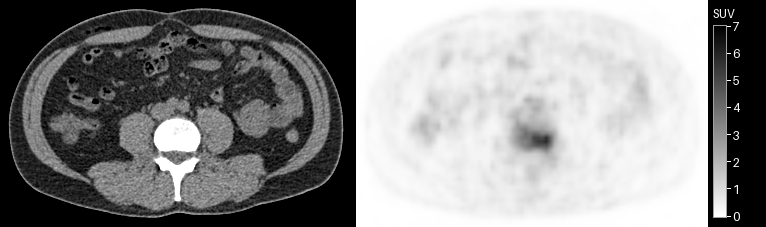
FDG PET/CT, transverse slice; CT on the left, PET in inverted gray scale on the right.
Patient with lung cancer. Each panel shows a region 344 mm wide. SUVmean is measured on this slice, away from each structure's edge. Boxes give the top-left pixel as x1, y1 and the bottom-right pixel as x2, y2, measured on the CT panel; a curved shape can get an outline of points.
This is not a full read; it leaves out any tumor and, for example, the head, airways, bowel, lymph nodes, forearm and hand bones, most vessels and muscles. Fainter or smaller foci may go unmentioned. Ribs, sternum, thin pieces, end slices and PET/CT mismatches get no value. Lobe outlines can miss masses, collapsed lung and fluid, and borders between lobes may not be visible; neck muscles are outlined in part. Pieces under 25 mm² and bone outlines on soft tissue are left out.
The slice passes through the abdomen.
Left common iliac artery at x1=178 y1=100 x2=189 y2=111. Right common iliac artery: x1=167 y1=97 x2=177 y2=107. Inferior vena cava: x1=152 y1=103 x2=169 y2=118. Left deep back muscles, x1=184 y1=166 x2=254 y2=205, SUVmean 0.5. Right deep back muscles, x1=101 y1=169 x2=172 y2=207, SUVmean 0.6. Left psoas x1=198 y1=109 x2=231 y2=151: SUVmean 0.4. Right psoas, x1=119 y1=112 x2=152 y2=155, SUVmean 0.5. The vertebra is at x1=154 y1=119 x2=199 y2=150 and outline 159,159 167,160 176,167 196,160 193,169 179,180 179,199 176,199 173,176 169,170 160,169 157,162, SUVmean 3.5.